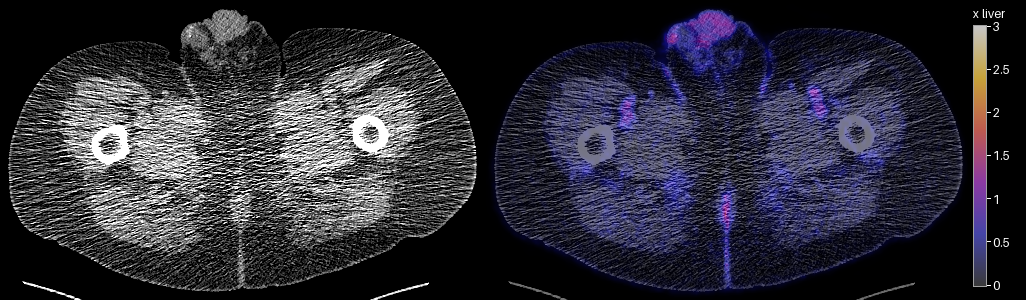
PET/CT with FDG, axial slice; CT on the left, PET fused with CT on the right.
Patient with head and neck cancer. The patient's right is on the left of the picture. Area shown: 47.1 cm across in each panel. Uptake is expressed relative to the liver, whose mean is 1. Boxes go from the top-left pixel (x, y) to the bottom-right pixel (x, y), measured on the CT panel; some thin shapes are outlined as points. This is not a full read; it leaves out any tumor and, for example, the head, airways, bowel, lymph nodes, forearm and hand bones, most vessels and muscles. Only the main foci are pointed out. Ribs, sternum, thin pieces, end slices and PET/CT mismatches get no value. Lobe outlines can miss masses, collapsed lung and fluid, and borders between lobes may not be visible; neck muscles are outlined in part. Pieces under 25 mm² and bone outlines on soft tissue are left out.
Level of the upper thighs, below the pelvic bones.
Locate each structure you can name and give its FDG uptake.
Left gluteus maximus, (293, 169) to (389, 242), mean uptake 0.2 times the liver's. Right gluteus maximus, (88, 183) to (192, 248), mean uptake 0.2 times the liver's. Left femur, (352, 114) to (388, 153), mean uptake 0.2 times the liver's. Right femur, (91, 125) to (128, 165), mean uptake 0.2 times the liver's.